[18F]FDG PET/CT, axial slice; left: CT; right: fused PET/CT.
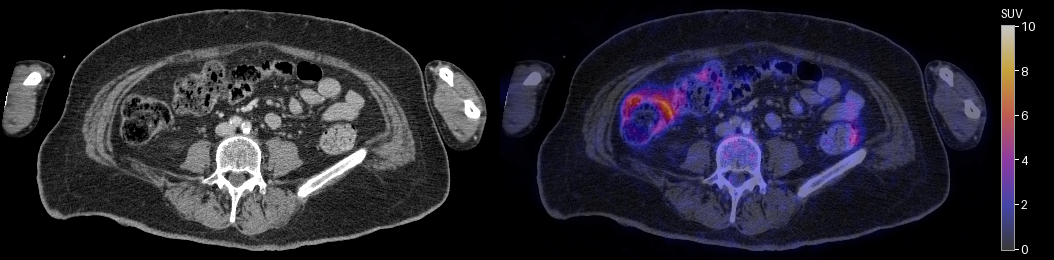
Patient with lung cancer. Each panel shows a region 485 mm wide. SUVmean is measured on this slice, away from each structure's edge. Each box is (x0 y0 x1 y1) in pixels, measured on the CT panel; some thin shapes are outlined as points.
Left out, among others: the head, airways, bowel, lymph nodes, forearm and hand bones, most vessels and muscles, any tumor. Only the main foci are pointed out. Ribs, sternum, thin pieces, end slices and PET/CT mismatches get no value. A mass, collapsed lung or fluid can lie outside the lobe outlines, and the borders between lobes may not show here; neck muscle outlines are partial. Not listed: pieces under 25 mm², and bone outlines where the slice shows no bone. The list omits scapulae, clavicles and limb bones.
Level of the iliac crests.
Left iliac artery: (241 121 251 131). Right iliac artery: (229 116 242 126). IVC: (217 123 234 135). Left paraspinal muscles, (240 192 296 232), mean SUV 0.6. The right paraspinal muscles are at (167 187 228 225), mean SUV 0.6. Left psoas muscle (268 139 297 175): mean SUV 0.8. Right psoas muscle, (183 141 210 172), mean SUV 0.9. Left pelvic bone, outline 361,149 365,154 356,165 329,178 307,195 298,195 300,187 309,179, mean SUV 1.4. Vertebra outline 234,136 245,136 259,147 259,172 265,191 261,192 259,185 253,189 246,186 237,198 232,222 229,187 225,183 220,188 216,183 211,185 201,181 217,169 218,146 224,139: mean SUV 2.1.
There is increased uptake outside the named organs at (124 93 144 117) (SUV up to 6.0 here). Uptake is also increased at (150 93 177 122) (SUV up to 6.9 here).